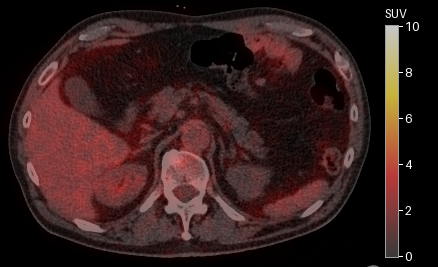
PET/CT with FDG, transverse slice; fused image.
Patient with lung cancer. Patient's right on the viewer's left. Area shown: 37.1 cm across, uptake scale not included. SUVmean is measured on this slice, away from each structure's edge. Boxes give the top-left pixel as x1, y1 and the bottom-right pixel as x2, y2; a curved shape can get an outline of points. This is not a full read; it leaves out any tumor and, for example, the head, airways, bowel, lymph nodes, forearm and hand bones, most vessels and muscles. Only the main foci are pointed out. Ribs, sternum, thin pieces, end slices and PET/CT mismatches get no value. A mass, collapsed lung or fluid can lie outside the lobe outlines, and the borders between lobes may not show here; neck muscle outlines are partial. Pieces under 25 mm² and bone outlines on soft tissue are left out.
The slice passes through the abdomen.
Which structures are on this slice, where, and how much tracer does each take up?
Left adrenal at x1=219 y1=140 x2=232 y2=164. Right adrenal: x1=133 y1=143 x2=151 y2=153. Gallbladder x1=65 y1=77 x2=98 y2=114: mean SUV 0.9, below the liver. Left kidney: x1=225 y1=165 x2=272 y2=199. Right kidney, x1=95 y1=163 x2=147 y2=207, mean SUV 1.9, similar to the liver. The liver is at x1=28 y1=78 x2=127 y2=219 and x1=104 y1=40 x2=124 y2=44, mean SUV 2.1. The pancreas is at outline 201,91 220,98 225,105 235,109 238,116 246,120 247,128 257,132 266,151 253,153 238,144 232,129 206,100 199,97 and x1=152 y1=86 x2=192 y2=116, mean SUV 0.9, below the liver. Spleen x1=264 y1=180 x2=328 y2=217: mean SUV 1.6, below the liver. Aorta, x1=181 y1=120 x2=209 y2=150, mean SUV 1.6, below the liver. The IVC is at x1=141 y1=132 x2=157 y2=144. Portal or splenic vein: x1=161 y1=106 x2=177 y2=119. Left paraspinal muscles, x1=193 y1=211 x2=249 y2=241, mean SUV 0.6. Right paraspinal muscles x1=121 y1=214 x2=178 y2=241: mean SUV 0.7. Vertebra, x1=161 y1=149 x2=209 y2=239, mean SUV 1.6. The right ribs are at x1=39 y1=61 x2=57 y2=84 and x1=24 y1=111 x2=30 y2=127 and x1=27 y1=161 x2=37 y2=184 and x1=139 y1=191 x2=158 y2=211 and x1=73 y1=218 x2=101 y2=231. The left ribs are at x1=339 y1=65 x2=351 y2=76 and x1=352 y1=105 x2=357 y2=119 and x1=345 y1=148 x2=352 y2=165 and x1=216 y1=196 x2=244 y2=219 and x1=302 y1=200 x2=321 y2=216.